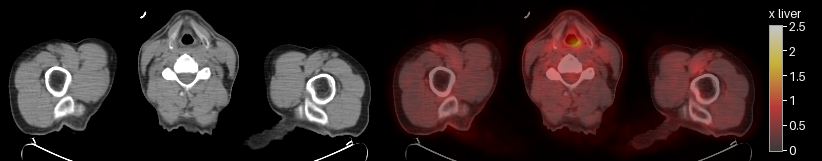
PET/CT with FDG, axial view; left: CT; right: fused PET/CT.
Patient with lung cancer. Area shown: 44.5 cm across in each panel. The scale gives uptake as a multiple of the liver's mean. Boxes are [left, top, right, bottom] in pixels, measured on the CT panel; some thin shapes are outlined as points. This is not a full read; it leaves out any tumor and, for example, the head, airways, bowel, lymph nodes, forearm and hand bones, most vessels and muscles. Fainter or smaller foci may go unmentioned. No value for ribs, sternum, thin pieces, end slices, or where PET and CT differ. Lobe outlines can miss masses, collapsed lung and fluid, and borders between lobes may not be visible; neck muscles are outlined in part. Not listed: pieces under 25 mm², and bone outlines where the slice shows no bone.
Level of the middle cervical spine.
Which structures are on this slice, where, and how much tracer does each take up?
Left humerus [307, 74, 334, 105]: mean uptake 0.3 times the liver's. Right humerus, [45, 66, 70, 97], mean uptake 0.3 times the liver's. Left scapula: [305, 98, 326, 122]. Right scapula: [55, 96, 72, 116]. The cervical vertebrae (parts of two levels) are at [175, 55, 196, 72] and [163, 68, 183, 85] and [193, 68, 209, 83].
There is a focus of increased uptake in the middle of the neck, near the midline, in front of the spine (peak uptake 1.5 times the liver's mean), at [188, 41, 195, 45].